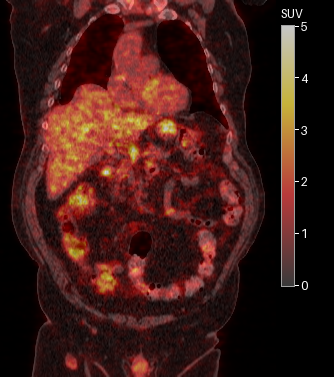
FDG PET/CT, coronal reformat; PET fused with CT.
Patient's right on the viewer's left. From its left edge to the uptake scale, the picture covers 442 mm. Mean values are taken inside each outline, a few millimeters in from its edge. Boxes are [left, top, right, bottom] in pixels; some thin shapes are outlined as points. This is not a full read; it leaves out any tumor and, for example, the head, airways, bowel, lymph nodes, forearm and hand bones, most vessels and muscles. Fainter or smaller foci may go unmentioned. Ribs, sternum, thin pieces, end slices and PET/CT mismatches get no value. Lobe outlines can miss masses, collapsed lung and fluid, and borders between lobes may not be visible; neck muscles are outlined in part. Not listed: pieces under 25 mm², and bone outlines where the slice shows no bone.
The plane lies in the middle of the trunk.
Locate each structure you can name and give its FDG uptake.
[{"structure": "liver", "location": "[46, 84, 158, 200]", "uptake": "SUVmean about 2.3"}, {"structure": "left lower lobe", "location": "[224, 122, 227, 127]"}, {"structure": "right lower lobe", "location": "[60, 92, 73, 104]"}, {"structure": "right middle lobe", "location": "[62, 64, 109, 93]", "uptake": "SUVmean about 0.7, well below the liver"}, {"structure": "left upper lobe", "location": "[157, 21, 225, 123]", "uptake": "SUVmean about 0.4, well below the liver"}, {"structure": "right upper lobe", "location": "[69, 15, 121, 65]", "uptake": "SUVmean about 0.6, well below the liver"}, {"structure": "pancreas", "location": "outline 132,150 135,150 139,157 131,163 125,177 120,180 118,194 120,194 123,184 123,196 125,198 119,200 113,194 115,173 121,163 130,160 and [143, 146, 170, 158]", "uptake": "SUVmean about 1.6 away from the focus, below the liver"}, {"structure": "stomach", "location": "[155, 120, 176, 142]", "uptake": "SUVmean about 3.0; within 1 cm of its outline or inside it: peak over SUV 5, where the scale ends"}, {"structure": "myocardium", "location": "outline 157,73 173,75 187,88 187,104 181,112 173,113 172,115 160,115 159,113 148,112 143,108 141,96 147,99 155,109 162,109 163,111 174,109 182,100 182,92 176,83 170,80 151,82 153,75", "uptake": "SUVmean about 1.5, below the liver"}, {"structure": "right atrium", "location": "[106, 71, 137, 110]", "uptake": "SUVmean about 1.6, below the liver"}, {"structure": "left ventricle", "location": "[141, 81, 181, 110]", "uptake": "SUVmean about 2.0, similar to the liver"}, {"structure": "right ventricle", "location": "[136, 98, 142, 108]"}, {"structure": "aorta", "location": "[113, 30, 146, 89]", "uptake": "SUVmean about 1.4, below the liver"}, {"structure": "portal and splenic vein", "location": "[94, 139, 123, 158]", "uptake": "SUVmean about 2.0, similar to the liver"}, {"structure": "pulmonary artery", "location": "[141, 56, 157, 72]", "uptake": "SUVmean about 1.3, below the liver"}, {"structure": "left clavicle", "location": "[154, 0, 166, 10]", "uptake": "SUVmean about 1.6"}, {"structure": "right clavicle", "location": "[115, 0, 132, 8]"}, {"structure": "sternum", "location": "[148, 8, 151, 10]"}, {"structure": "right ribs", "location": "[104, 4, 118, 12] and [88, 17, 95, 23] and [76, 34, 81, 40] and [66, 49, 71, 55] and [61, 64, 65, 72] and [54, 81, 59, 89] and [48, 98, 52, 106] and [42, 122, 46, 128] and [42, 144, 47, 149]"}, {"structure": "left ribs", "location": "[171, 9, 176, 18] and [185, 23, 191, 29] and [197, 36, 201, 40] and [204, 49, 208, 55] and [207, 64, 212, 72] and [213, 83, 217, 91] and [220, 103, 224, 113] and [227, 133, 231, 142]"}]
There is a focus of increased uptake at the edge of the pancreas (peak SUV 4.9 in this picture), at [130, 146, 135, 151].
There is also increased uptake at [76, 195, 81, 202] (peak SUV 4.5 in this picture), outside the named organs.